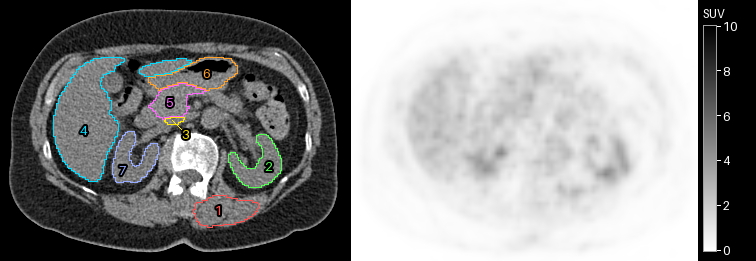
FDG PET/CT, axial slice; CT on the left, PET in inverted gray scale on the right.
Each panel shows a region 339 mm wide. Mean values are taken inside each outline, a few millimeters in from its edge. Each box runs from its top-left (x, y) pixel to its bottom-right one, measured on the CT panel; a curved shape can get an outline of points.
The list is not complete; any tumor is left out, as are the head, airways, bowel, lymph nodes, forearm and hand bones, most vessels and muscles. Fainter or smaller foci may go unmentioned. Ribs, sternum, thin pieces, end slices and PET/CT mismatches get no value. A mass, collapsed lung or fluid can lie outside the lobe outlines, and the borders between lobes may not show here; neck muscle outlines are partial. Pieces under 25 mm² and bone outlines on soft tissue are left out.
Abdominal level.
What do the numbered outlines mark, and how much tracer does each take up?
1: left deep back muscles, SUVmean about 0.9
2: left kidney, SUVmean about 2.8
3: inferior vena cava
4: liver, SUVmean about 2.1
5: pancreas, SUVmean about 2.3
6: stomach, SUVmean about 1.5
7: right kidney, SUVmean about 2.7
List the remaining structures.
Gallbladder: (101, 72) to (123, 91); SUVmean about 1.9
Aorta: (201, 108) to (221, 128); SUVmean about 2.2
Right deep back muscles: (108, 192) to (180, 224); SUVmean about 0.7
Left psoas: (216, 157) to (224, 179)
Vertebrae (parts of two levels): (172, 134) to (217, 197) and (167, 174) to (180, 191) and (173, 186) to (181, 193) and (192, 188) to (198, 194); SUVmean about 1.8
Right ribs: (44, 140) to (50, 156) and (81, 186) to (94, 193)
Left ribs: (301, 89) to (308, 99) and (305, 132) to (311, 148)
Increased uptake in or close to the left kidney lies at (252, 170) to (259, 175); peak SUV 4.5 in this picture. On PET there is increased uptake at (146, 149) to (152, 154), in or next to the right kidney (peak SUV 4.6 in this picture).